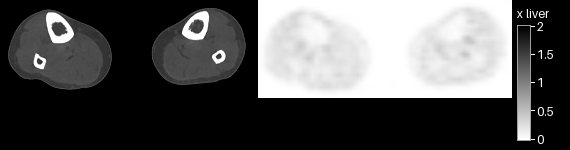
18F-FDG PET/CT, transverse slice (bone window); CT on the left, PET in inverted gray scale on the right.
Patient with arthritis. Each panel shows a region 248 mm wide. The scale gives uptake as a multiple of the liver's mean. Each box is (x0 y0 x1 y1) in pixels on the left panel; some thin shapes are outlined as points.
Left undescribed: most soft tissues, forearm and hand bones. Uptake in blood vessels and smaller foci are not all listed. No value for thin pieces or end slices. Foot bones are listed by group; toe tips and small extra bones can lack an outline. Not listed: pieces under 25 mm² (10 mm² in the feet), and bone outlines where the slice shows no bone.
Lower legs.
| Structure | Location | Uptake |
|---|---|---|
| left fibula | (213 49 226 63) | - |
| right fibula | (33 52 46 70) | - |
| left tibia | (182 9 209 40) | about 0.1 x liver |
| right tibia | (45 11 74 44) | about 0.1 x liver |